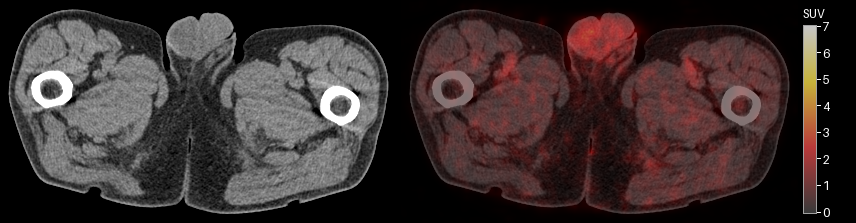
FDG PET/CT, axial view; left: CT; right: fused PET/CT.
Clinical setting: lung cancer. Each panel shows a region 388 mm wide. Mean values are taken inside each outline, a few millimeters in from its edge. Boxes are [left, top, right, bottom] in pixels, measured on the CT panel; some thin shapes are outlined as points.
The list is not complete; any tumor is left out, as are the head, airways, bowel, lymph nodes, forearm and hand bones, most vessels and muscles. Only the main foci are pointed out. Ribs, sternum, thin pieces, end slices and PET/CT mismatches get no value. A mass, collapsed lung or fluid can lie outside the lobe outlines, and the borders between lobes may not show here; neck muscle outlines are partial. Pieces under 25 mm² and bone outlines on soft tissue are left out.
Level of the upper thighs, below the pelvic bones.
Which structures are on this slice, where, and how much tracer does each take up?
Structures:
Left gluteus maximus: [231, 138, 351, 202]; SUVmean 0.7
Right gluteus maximus: [38, 121, 117, 180]; SUVmean 0.5
Left femur: [320, 86, 359, 125]; SUVmean 0.6
Right femur: [31, 70, 72, 107]; SUVmean 0.5